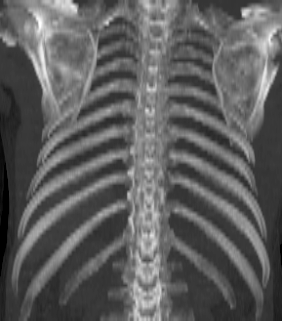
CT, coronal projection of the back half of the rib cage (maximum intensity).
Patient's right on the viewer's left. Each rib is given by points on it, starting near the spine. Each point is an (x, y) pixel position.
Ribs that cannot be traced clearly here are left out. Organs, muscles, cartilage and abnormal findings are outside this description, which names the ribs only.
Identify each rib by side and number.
Right 1st rib: (130, 7) (107, 12)
Right 2nd rib: (127, 18)
Right 3rd rib: (126, 32) (105, 33)
Right 4th rib: (125, 45) (104, 51)
Right 5th rib: (124, 63) (102, 71)
Right 6th rib: (121, 85) (100, 93)
Right 7th rib: (120, 106) (99, 114) (78, 126)
Right 8th rib: (119, 131) (98, 138) (77, 148)
Right 9th rib: (119, 153) (98, 163) (76, 174)
Right 10th rib: (118, 176) (97, 187) (77, 199)
Right 11th rib: (118, 206) (97, 219) (76, 237)
Right 12th rib: (118, 243) (97, 262) (76, 278)
Left 1st rib: (187, 12) (207, 20)
Left 2nd rib: (185, 24) (205, 30)
Left 3rd rib: (183, 36) (205, 41)
Left 4th rib: (183, 52) (203, 58)
Left 5th rib: (181, 67) (201, 74)
Left 6th rib: (179, 90) (200, 94) (219, 108)
Left 7th rib: (178, 110) (199, 115) (219, 126)
Left 8th rib: (178, 131) (198, 139) (219, 151)
Left 9th rib: (177, 156) (197, 162) (218, 179)
Left 10th rib: (176, 176) (197, 190) (218, 204)
Left 11th rib: (177, 208) (197, 220) (218, 236)
Left 12th rib: (176, 243) (197, 260) (218, 278)